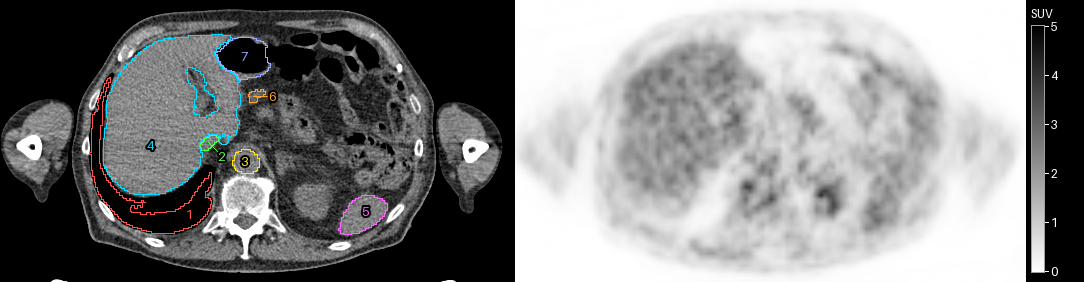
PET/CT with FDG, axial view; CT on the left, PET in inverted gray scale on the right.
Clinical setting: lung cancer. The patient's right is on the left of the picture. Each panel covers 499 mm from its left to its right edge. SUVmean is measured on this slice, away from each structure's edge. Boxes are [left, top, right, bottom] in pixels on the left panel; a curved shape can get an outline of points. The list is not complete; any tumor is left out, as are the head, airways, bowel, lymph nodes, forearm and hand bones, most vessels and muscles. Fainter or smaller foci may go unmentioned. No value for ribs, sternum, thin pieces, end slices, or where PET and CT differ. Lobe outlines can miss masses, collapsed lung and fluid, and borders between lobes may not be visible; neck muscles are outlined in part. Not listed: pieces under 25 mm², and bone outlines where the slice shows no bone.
Lower chest and upper abdomen.
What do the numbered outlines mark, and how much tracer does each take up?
1: lower lobe of the right lung, mean SUV 0.4, well below the liver
2: IVC
3: aorta, mean SUV 1.8, similar to the liver
4: liver, mean SUV 2.1
5: spleen, mean SUV 2.1, similar to the liver
6: pancreas
7: stomach with its contents, mean SUV 0.4, well below the liver
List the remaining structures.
Left adrenal: [275, 149, 294, 174]
Right adrenal: [201, 154, 208, 164]
Left kidney: [294, 183, 330, 219]
Portal or splenic vein: [194, 97, 208, 113] and [260, 106, 273, 117]
Left paraspinal muscles: [252, 237, 322, 259]; mean SUV 1.0
Right paraspinal muscles: [175, 237, 239, 258]; mean SUV 1.3
Left humerus: [463, 139, 487, 162]; mean SUV 0.6
Right humerus: [17, 135, 41, 159]; mean SUV 0.6
Vertebra: [221, 176, 269, 258] and [215, 229, 223, 239]; mean SUV 2.1
Right ribs: [89, 91, 99, 108] and [83, 137, 90, 153] and [98, 200, 113, 219] and [203, 213, 219, 231] and [144, 237, 163, 245]
Left ribs: [411, 94, 419, 111] and [415, 138, 422, 154] and [388, 205, 404, 221] and [270, 214, 285, 231] and [331, 242, 350, 248]